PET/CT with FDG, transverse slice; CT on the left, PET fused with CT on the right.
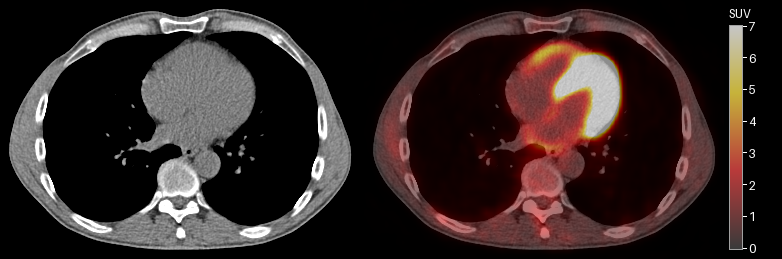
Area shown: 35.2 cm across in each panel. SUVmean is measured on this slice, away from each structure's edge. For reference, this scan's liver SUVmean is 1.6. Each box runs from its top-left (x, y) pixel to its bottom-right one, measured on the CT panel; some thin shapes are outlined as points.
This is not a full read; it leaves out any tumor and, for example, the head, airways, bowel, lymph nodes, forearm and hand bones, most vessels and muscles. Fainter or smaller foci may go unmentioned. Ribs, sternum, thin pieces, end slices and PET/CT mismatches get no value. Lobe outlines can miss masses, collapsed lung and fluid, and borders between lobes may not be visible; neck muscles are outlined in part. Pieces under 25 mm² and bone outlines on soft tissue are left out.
Chest.
| Structure | Location | Uptake |
|---|---|---|
| left lower lobe | (202, 109) to (317, 225) | SUVmean 0.4, well below the liver |
| right lower lobe | (44, 103) to (161, 220) | SUVmean 0.4, well below the liver |
| right middle lobe | (48, 32) to (189, 122) | SUVmean 0.3, well below the liver |
| left upper lobe | (210, 32) to (317, 120) | SUVmean 0.3, well below the liver |
| myocardium | outline (230, 61) (240, 61) (250, 67) (255, 75) (256, 93) (246, 119) (235, 128) (227, 129) (225, 124) (239, 113) (247, 99) (248, 83) (244, 74) (233, 71) (215, 88) (193, 100) (193, 95) (208, 77) | above SUV 7, the top of the scale |
| left atrium | (159, 110) to (223, 146) | SUVmean 1.9, above the liver |
| right atrium | (141, 66) to (189, 120) | SUVmean 1.3, below the liver |
| left ventricle | (193, 72) to (247, 125) | above SUV 7, the top of the scale |
| right ventricle | (168, 43) to (232, 97) | SUVmean 4.0, well above the liver |
| aorta | (194, 150) to (220, 179) | SUVmean 1.1, below the liver |
| left deep back muscles | (185, 217) to (230, 239) | SUVmean 0.8 |
| right deep back muscles | (128, 215) to (173, 239) | SUVmean 0.8 |
| sternum | (162, 17) to (205, 32) | - |
| vertebrae (parts of three levels) | (162, 180) to (198, 196) and (161, 200) to (170, 205) and (188, 201) to (195, 206) and (159, 204) to (198, 220) and (177, 227) to (183, 237) | - |
| right ribs | (36, 95) to (47, 122) and (36, 138) to (44, 160) and (42, 174) to (55, 200) and (141, 192) to (161, 213) and (73, 215) to (110, 231) | - |
| left ribs | (282, 46) to (303, 65) and (318, 107) to (326, 139) and (311, 158) to (323, 180) and (291, 192) to (310, 216) and (197, 193) to (207, 207) and (241, 227) to (269, 237) | - |